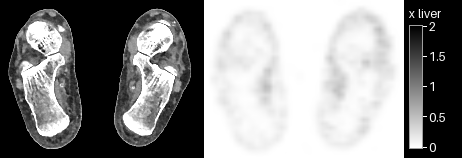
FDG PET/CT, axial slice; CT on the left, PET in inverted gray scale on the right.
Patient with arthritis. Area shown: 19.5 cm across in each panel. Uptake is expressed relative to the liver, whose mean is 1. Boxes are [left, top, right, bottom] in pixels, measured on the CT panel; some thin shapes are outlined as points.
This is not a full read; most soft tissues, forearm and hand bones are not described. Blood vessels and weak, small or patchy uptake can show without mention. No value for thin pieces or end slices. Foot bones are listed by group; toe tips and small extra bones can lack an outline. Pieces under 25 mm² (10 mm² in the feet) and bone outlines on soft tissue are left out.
The slice passes through the ankles or feet.
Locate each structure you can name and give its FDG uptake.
Anatomy and uptake:
- Left tarsal bones: [123, 21, 177, 135]; about 0.1 x liver
- Right tarsal bones: [20, 19, 68, 135]; about 0.1 x liver